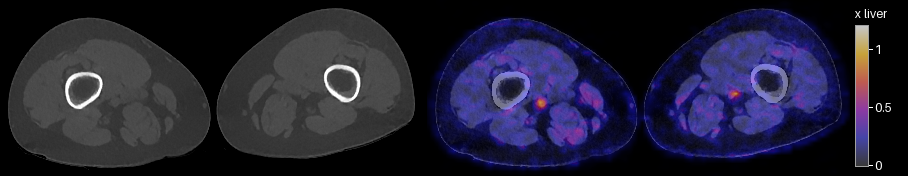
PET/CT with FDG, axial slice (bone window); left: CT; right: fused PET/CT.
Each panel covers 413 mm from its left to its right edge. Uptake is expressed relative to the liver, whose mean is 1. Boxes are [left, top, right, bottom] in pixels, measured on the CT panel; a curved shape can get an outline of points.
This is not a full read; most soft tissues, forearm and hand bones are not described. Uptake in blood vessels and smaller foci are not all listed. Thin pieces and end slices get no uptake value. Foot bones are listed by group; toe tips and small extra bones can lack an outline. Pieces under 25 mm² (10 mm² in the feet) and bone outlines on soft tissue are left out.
Thighs.
Left femur, [324, 63, 361, 102], about 0.1 x liver. Right femur, [64, 71, 103, 108], about 0.1 x liver.